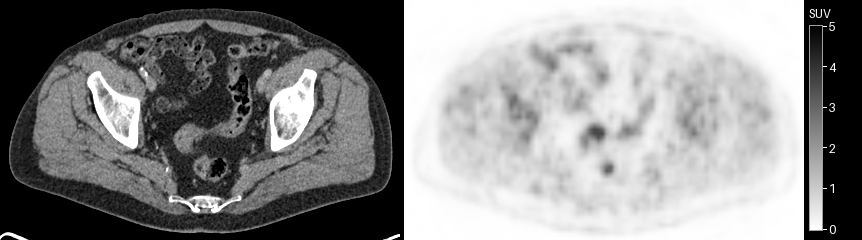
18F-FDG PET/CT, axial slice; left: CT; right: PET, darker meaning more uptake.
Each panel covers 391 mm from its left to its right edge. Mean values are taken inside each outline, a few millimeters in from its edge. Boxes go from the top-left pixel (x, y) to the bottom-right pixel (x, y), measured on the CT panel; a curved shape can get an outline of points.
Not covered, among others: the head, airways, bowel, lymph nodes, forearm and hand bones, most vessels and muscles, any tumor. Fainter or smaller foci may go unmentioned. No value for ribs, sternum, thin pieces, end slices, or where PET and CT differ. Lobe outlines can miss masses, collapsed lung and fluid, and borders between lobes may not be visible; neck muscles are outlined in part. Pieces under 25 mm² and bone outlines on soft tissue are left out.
Pelvic level.
| Structure | Location | Uptake |
|---|---|---|
| left external iliac or femoral artery | (263, 69) to (271, 75) | - |
| right external iliac artery | (139, 67) to (147, 77) | - |
| left external iliac or femoral vein | (257, 75) to (267, 92) | - |
| right external iliac vein | (146, 75) to (156, 91) | - |
| left gluteus maximus | (243, 150) to (371, 209) | SUVmean 0.7 |
| right gluteus maximus | outline (43, 146) (81, 153) (141, 176) (162, 193) (170, 206) (159, 208) (128, 192) (81, 178) (52, 174) (42, 165) (40, 153) | SUVmean 0.7 |
| left gluteus medius | (296, 79) to (368, 157) | SUVmean 1.1 |
| right gluteus medius | (37, 84) to (93, 151) | SUVmean 1.1 |
| left gluteus minimus | outline (326, 73) (336, 81) (333, 106) (322, 125) (300, 143) (299, 139) (319, 106) (322, 79) | SUVmean 1.0 |
| right gluteus minimus | outline (74, 75) (84, 82) (88, 106) (113, 140) (92, 131) (75, 112) (69, 88) (69, 79) | SUVmean 1.1 |
| left iliopsoas | (266, 50) to (325, 92) | SUVmean 1.1 |
| right iliopsoas | (83, 56) to (141, 97) | SUVmean 1.0 |
| left ilium and acetabulum | (269, 69) to (316, 151) | SUVmean 1.5 |
| right ilium | (88, 72) to (139, 148) | SUVmean 1.8 |
| sacrum | (169, 196) to (241, 211) | SUVmean 0.6 |